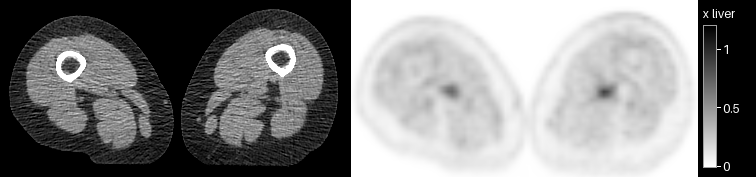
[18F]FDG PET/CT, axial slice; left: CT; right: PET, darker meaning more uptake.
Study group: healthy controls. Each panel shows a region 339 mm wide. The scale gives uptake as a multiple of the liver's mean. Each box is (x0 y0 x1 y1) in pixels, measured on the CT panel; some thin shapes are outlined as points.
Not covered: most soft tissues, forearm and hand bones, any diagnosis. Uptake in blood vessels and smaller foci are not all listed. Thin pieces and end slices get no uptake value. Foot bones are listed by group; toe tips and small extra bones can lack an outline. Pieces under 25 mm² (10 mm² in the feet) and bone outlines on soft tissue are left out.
Thigh level.
[{"structure": "left femur", "location": "(265 44 295 76)", "uptake": "mean uptake 0.2 times the liver's"}, {"structure": "right femur", "location": "(56 51 85 82)", "uptake": "mean uptake 0.2 times the liver's"}]